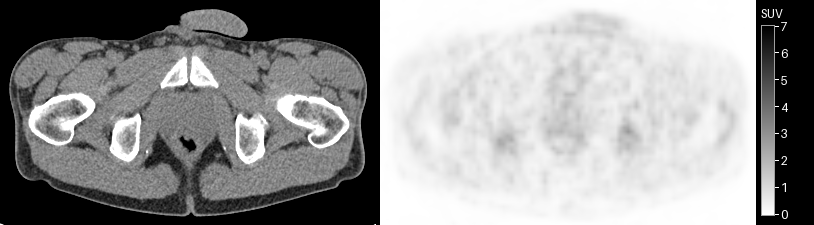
18F-FDG PET/CT, axial slice; left: CT; right: PET, darker meaning more uptake.
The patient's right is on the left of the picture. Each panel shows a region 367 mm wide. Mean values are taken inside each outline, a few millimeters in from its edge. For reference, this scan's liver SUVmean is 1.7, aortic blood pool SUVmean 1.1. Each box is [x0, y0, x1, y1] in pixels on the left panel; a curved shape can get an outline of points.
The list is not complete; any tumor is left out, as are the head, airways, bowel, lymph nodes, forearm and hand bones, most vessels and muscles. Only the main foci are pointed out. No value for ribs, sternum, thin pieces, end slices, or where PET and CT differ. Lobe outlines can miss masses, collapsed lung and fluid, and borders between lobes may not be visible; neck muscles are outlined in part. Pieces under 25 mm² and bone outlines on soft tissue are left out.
The slice passes through the pelvis.
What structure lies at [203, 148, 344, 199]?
Left gluteus maximus, mean SUV 0.6.
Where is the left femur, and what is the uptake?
At [276, 93, 348, 148]; mean SUV 0.7.
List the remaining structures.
Left pubis: [191, 55, 217, 87]; mean SUV 1.3
Right iliopsoas muscle: [66, 60, 105, 87]; mean SUV 0.9
Right ischium: [109, 114, 141, 161]; mean SUV 1.6
Right femur: [29, 92, 95, 145]; mean SUV 0.7
Right pelvic bone: [162, 57, 187, 87]; mean SUV 1.4
Left ischium: [235, 114, 265, 164]; mean SUV 1.6
Right gluteus maximus: [34, 145, 173, 196]; mean SUV 0.6
Left iliopsoas muscle: [269, 57, 308, 87]; mean SUV 0.8